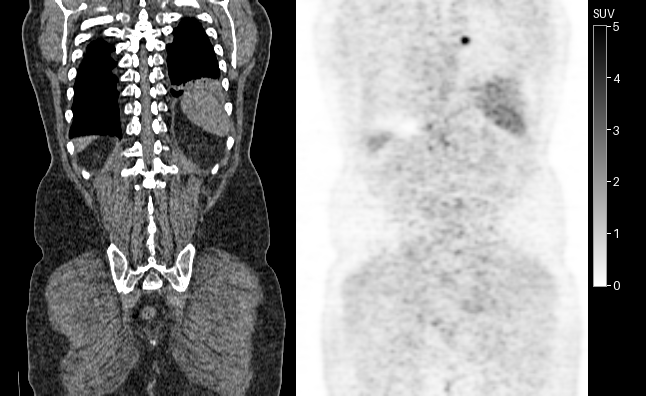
18F-FDG PET/CT, coronal view; left: CT; right: PET, darker meaning more uptake.
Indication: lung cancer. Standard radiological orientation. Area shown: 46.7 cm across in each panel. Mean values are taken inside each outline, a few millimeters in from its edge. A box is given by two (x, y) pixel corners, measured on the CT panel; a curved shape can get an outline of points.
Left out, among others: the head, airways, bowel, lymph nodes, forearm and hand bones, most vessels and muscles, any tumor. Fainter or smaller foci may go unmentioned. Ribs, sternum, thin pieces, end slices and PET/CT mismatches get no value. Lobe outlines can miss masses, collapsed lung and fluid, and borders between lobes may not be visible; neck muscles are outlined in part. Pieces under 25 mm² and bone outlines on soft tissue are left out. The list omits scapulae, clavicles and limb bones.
The plane lies in the back part of the trunk.
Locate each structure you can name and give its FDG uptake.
Liver, (75, 135)-(94, 149), SUVmean 1.7. The left lower lobe is at (166, 19)-(219, 87) and (171, 90)-(183, 97), SUVmean 0.6. Right lower lobe (70, 39)-(120, 136): SUVmean 0.5. Spleen (180, 81)-(228, 134): SUVmean 2.1. Left deep back muscles (154, 175)-(194, 264) and (145, 0)-(165, 18): SUVmean 0.9. Right deep back muscles (103, 180)-(147, 267) and (117, 0)-(138, 25): SUVmean 0.9. Left gluteus maximus, (170, 248)-(257, 395), SUVmean 0.8. Right gluteus maximus (49, 251)-(136, 395): SUVmean 0.8. Left hip bone (177, 244)-(194, 288): SUVmean 1.2. The right hip bone is at (107, 242)-(125, 290), SUVmean 1.2. Sacrum, outline (150, 255) (158, 265) (165, 265) (165, 268) (176, 267) (176, 275) (180, 278) (182, 290) (175, 288) (172, 282) (157, 267) (149, 266) (135, 280) (130, 290) (123, 292) (124, 280) (128, 275) (128, 270) (144, 267) and (142, 274)-(161, 288), SUVmean 1.0. The vertebrae (parts of 16 levels) are at (139, 0)-(144, 7) and (160, 2)-(165, 8) and (138, 9)-(147, 20) and (119, 13)-(129, 23) and (155, 13)-(164, 23) and (134, 21)-(152, 31) and (121, 28)-(141, 42) and (144, 30)-(159, 40) and (146, 39)-(151, 50) and (130, 41)-(137, 52) and (133, 56)-(137, 67) and (148, 58)-(152, 67) and (135, 73)-(138, 82) and (149, 73)-(154, 83) and (135, 88)-(139, 97) and (150, 88)-(155, 97) and (134, 103)-(140, 115) and (151, 103)-(157, 113) and (133, 118)-(140, 134) and (152, 120)-(157, 132) and (155, 141)-(160, 151) and (128, 143)-(140, 155) and outline (156, 158) (163, 165) (168, 167) (169, 165) (174, 165) (176, 167) (174, 172) (167, 172) (166, 174) (158, 172) (153, 176) (157, 180) (157, 187) (155, 185) (154, 187) (142, 187) (142, 178) (144, 176) (139, 172) (135, 175) (121, 174) (123, 169) (131, 169) (137, 160) (141, 160) (143, 170) (148, 173) (153, 170) and (160, 182)-(165, 187) and (134, 184)-(138, 189) and (147, 197)-(152, 213) and (147, 216)-(155, 230) and (147, 231)-(152, 243) and (148, 246)-(154, 254), SUVmean 1.1. Right ribs: (82, 15)-(111, 29) and (104, 28)-(119, 37) and (75, 34)-(89, 44) and (115, 43)-(127, 52) and (72, 51)-(81, 61) and (119, 54)-(130, 68) and (68, 68)-(75, 80) and (122, 68)-(132, 80) and (123, 84)-(132, 95) and (68, 88)-(72, 98) and (125, 103)-(132, 113) and (66, 111)-(71, 121) and (126, 124)-(132, 134) and (68, 141)-(72, 153) and (82, 171)-(88, 177). Left ribs: (177, 0)-(198, 7) and (166, 13)-(181, 22) and (197, 13)-(210, 22) and (161, 23)-(171, 35) and (206, 28)-(215, 38) and (155, 39)-(163, 50) and (214, 45)-(221, 55) and (154, 53)-(161, 65) and (219, 60)-(224, 72) and (155, 68)-(162, 80) and (222, 79)-(226, 89) and (156, 81)-(165, 95) and (158, 101)-(165, 110) and (225, 103)-(230, 113) and (160, 122)-(165, 130) and (227, 137)-(232, 147) and (211, 163)-(217, 172).
There is a focus of increased uptake in the chest, left of the midline, next to the left lower lobe (peak above SUV 5, the top of the scale), at (165, 38)-(172, 44).